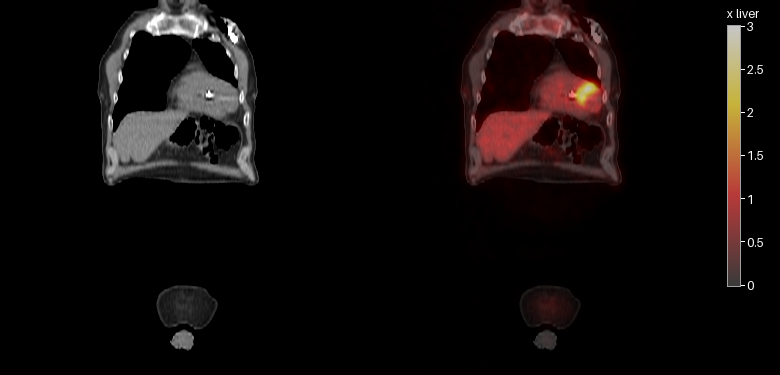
18F-FDG PET/CT, coronal view; CT on the left, PET fused with CT on the right.
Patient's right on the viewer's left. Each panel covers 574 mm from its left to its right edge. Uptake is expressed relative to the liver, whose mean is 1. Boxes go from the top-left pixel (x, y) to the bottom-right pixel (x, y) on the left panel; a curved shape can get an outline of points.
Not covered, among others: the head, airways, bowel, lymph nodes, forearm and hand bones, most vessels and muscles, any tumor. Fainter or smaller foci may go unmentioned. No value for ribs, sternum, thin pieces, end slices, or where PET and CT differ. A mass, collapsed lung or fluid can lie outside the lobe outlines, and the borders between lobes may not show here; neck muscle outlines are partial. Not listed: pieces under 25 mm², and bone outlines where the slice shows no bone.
The plane lies in the front part of the trunk.
| Structure | Location | Uptake |
|---|---|---|
| liver | (113, 112) to (187, 161) | here 0.9 times the whole liver's mean |
| right middle lobe | (113, 69) to (175, 127) | mean uptake 0.2 times the liver's |
| left upper lobe | (193, 41) to (234, 80) | mean uptake 0.2 times the liver's |
| right upper lobe | (122, 31) to (189, 74) | mean uptake 0.1 times the liver's |
| stomach | (166, 119) to (197, 146) | mean uptake 0.2 times the liver's |
| myocardium | (211, 81) to (237, 111) | peak uptake 2.9 times the liver's mean |
| left ventricle | (223, 94) to (231, 108) | - |
| right ventricle | (175, 66) to (221, 115) | mean uptake 0.7 times the liver's |
| sternum | (155, 12) to (197, 36) | - |
| right ribs | (130, 31) to (134, 36) and (124, 50) to (128, 58) and (119, 72) to (121, 83) and (114, 94) to (117, 102) and (109, 116) to (112, 127) | - |
| left ribs | (226, 50) to (229, 55) and (234, 66) to (237, 77) and (239, 91) to (243, 102) and (244, 112) to (248, 124) | - |